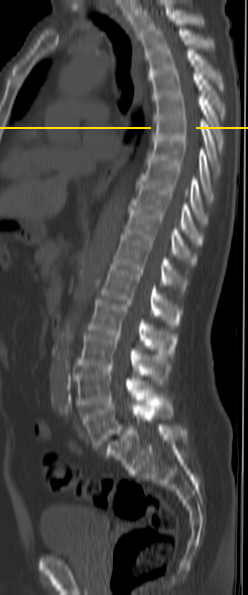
Sagittal CT along the spine; the yellow line, broken over the vertebra, marks the level of the next picture.
The line runs through the body of T7.
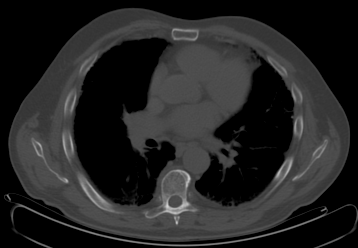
Axial CT, bone window.
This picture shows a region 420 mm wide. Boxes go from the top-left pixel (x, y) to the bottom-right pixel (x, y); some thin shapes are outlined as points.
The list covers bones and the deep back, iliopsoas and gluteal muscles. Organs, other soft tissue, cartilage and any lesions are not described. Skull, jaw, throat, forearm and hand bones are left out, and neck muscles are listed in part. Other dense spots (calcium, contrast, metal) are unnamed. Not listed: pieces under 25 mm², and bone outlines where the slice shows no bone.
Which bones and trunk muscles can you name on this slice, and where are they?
Labeled structures:
- Part of T6: (174, 215) to (178, 223)
- T7 vertebra: (145, 169) to (198, 217)
- Left 4th rib: (268, 57) to (286, 76)
- Left 5th rib: (292, 86) to (301, 103)
- Left 6th rib: (294, 117) to (302, 138)
- Left 7th rib: outline (289, 158) (292, 159) (292, 162) (288, 172) (270, 192) (275, 185) (275, 176) (284, 162)
- Right 4th rib: (79, 54) to (96, 74)
- Right 5th rib: (64, 92) to (75, 115)
- Right 6th rib: (62, 133) to (73, 162)
- Right 7th rib: outline (82, 176) (93, 190) (119, 213) (105, 210) (94, 203) (80, 184) (79, 179)
- Sternum: (171, 28) to (198, 40)
- Left scapula: (293, 140) to (326, 179)
- Right scapula: outline (32, 139) (41, 145) (47, 165) (60, 176) (64, 177) (67, 182) (62, 181) (49, 169) (45, 161) (37, 154) (32, 144)
- Left deep back muscles: (181, 213) to (215, 226)
- Right deep back muscles: (139, 214) to (172, 227)